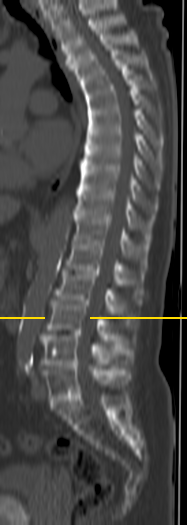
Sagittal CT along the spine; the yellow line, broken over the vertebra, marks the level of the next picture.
Level: L3.
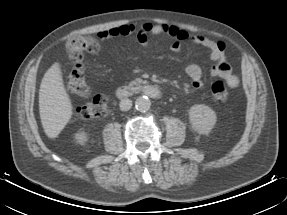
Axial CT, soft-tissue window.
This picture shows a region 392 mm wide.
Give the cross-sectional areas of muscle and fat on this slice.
Visceral fat: 269 cm²
Skeletal muscle: 147 cm², mean density 2 HU
Subcutaneous fat: 186 cm²